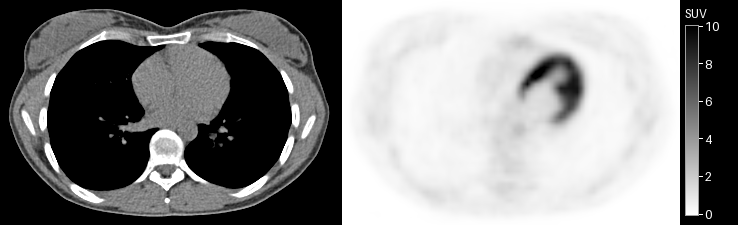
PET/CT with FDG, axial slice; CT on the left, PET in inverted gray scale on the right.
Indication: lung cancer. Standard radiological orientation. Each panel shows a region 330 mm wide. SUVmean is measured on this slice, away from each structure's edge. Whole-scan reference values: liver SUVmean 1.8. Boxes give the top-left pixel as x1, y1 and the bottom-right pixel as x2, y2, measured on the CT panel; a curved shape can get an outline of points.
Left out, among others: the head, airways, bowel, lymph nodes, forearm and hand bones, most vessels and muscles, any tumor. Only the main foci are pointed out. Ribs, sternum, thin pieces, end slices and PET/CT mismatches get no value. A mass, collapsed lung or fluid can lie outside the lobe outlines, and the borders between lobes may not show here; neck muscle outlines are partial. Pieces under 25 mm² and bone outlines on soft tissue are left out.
Chest.
[{"structure": "lower lobe of the left lung", "location": "x1=185 y1=105 x2=290 y2=187", "uptake": "mean SUV 0.5, well below the liver"}, {"structure": "lower lobe of the right lung", "location": "x1=48 y1=97 x2=156 y2=190", "uptake": "mean SUV 0.4, well below the liver"}, {"structure": "middle lobe of the right lung", "location": "x1=51 y1=40 x2=157 y2=108", "uptake": "mean SUV 0.4, well below the liver"}, {"structure": "upper lobe of the left lung", "location": "x1=200 y1=42 x2=288 y2=110", "uptake": "mean SUV 1.4, below the liver"}, {"structure": "heart muscle", "location": "outline 212,60 222,63 230,74 230,92 222,107 208,115 206,109 223,92 223,77 212,70 178,85 192,69", "uptake": "peak above the display maximum of SUV 10"}, {"structure": "left atrium", "location": "x1=149 y1=97 x2=205 y2=124", "uptake": "mean SUV 1.5, below the liver"}, {"structure": "right atrium", "location": "x1=131 y1=60 x2=173 y2=105", "uptake": "mean SUV 1.1, below the liver"}, {"structure": "left ventricle", "location": "x1=178 y1=71 x2=222 y2=108", "uptake": "mean SUV 2.9, above the liver"}, {"structure": "right ventricle", "location": "x1=155 y1=46 x2=214 y2=85", "uptake": "mean SUV 1.6, similar to the liver"}, {"structure": "aorta", "location": "x1=178 y1=122 x2=197 y2=141", "uptake": "mean SUV 1.3, below the liver"}, {"structure": "left paraspinal muscles", "location": "x1=172 y1=182 x2=219 y2=205", "uptake": "mean SUV 0.7"}, {"structure": "right paraspinal muscles", "location": "x1=126 y1=183 x2=162 y2=207", "uptake": "mean SUV 0.8"}, {"structure": "left scapula", "location": "x1=303 y1=117 x2=314 y2=136"}, {"structure": "right scapula", "location": "x1=23 y1=112 x2=33 y2=132"}, {"structure": "sternum", "location": "x1=148 y1=32 x2=189 y2=45"}, {"structure": "vertebrae (parts of two levels)", "location": "x1=154 y1=129 x2=180 y2=142 and x1=151 y1=149 x2=179 y2=165 and x1=174 y1=170 x2=182 y2=175 and x1=151 y1=174 x2=182 y2=189"}, {"structure": "right ribs", "location": "x1=80 y1=33 x2=104 y2=47 and x1=44 y1=76 x2=54 y2=95 and x1=40 y1=109 x2=47 y2=130 and x1=46 y1=145 x2=57 y2=172 and x1=137 y1=162 x2=152 y2=181 and x1=72 y1=185 x2=102 y2=202"}, {"structure": "left ribs", "location": "x1=228 y1=34 x2=255 y2=47 and x1=282 y1=73 x2=291 y2=92 and x1=292 y1=105 x2=297 y2=127 and x1=280 y1=137 x2=293 y2=164 and x1=180 y1=160 x2=205 y2=183 and x1=232 y1=177 x2=265 y2=196"}]